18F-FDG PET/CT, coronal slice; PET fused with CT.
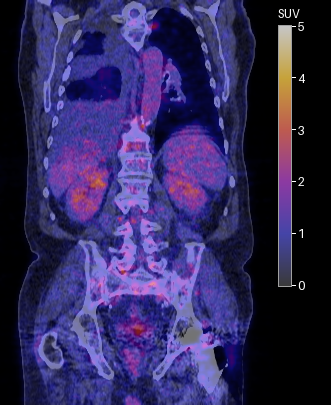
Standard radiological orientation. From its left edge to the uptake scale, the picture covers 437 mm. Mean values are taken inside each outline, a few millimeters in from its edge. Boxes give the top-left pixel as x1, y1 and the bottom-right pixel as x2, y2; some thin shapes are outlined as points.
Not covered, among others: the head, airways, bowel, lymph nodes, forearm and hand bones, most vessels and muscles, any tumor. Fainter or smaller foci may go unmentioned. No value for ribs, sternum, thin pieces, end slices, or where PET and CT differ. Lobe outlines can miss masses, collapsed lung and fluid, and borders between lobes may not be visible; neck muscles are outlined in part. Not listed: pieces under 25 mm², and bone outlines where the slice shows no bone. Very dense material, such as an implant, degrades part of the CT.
The plane lies in the back part of the trunk.
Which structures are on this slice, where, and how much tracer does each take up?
Left kidney, x1=164 y1=174 x2=205 y2=213, SUVmean 2.0. Right kidney, x1=66 y1=169 x2=108 y2=220, SUVmean 2.1. Liver x1=48 y1=148 x2=107 y2=198: SUVmean 1.7. Left lower lobe outline 150,43 156,43 159,47 175,52 178,56 203,62 205,74 208,77 210,93 212,94 217,125 222,137 223,153 209,134 213,127 205,123 180,123 179,125 170,126 165,131 167,140 162,141 155,151 155,129 159,107 162,102 162,94 168,96 169,92 175,92 174,95 168,96 169,102 180,103 182,101 184,107 187,96 181,89 183,77 180,71 173,65 171,59 167,59 164,63 161,49: SUVmean 0.5. The right lower lobe is at x1=98 y1=69 x2=119 y2=83 and x1=67 y1=84 x2=81 y2=93 and x1=92 y1=79 x2=96 y2=81. Right middle lobe at x1=105 y1=81 x2=119 y2=95 and x1=80 y1=84 x2=103 y2=96. Left upper lobe x1=150 y1=9 x2=203 y2=61: SUVmean 0.4. Right upper lobe at x1=75 y1=49 x2=106 y2=57 and x1=90 y1=43 x2=95 y2=48. Spleen x1=162 y1=135 x2=226 y2=190: SUVmean 1.6. The aorta is at x1=141 y1=47 x2=161 y2=125, SUVmean 1.6. Pulmonary artery at x1=166 y1=66 x2=177 y2=81. The left deep back muscles are at x1=139 y1=0 x2=151 y2=5. Right deep back muscles: x1=111 y1=0 x2=126 y2=8. The right gluteus maximus is at x1=38 y1=307 x2=41 y2=312 and x1=56 y1=390 x2=58 y2=396. Left gluteus medius, x1=199 y1=251 x2=232 y2=329, SUVmean 0.9. The right gluteus medius is at x1=40 y1=246 x2=83 y2=333, SUVmean 0.7. The left gluteus minimus is at outline 194,292 196,292 198,305 210,322 208,325 202,323 197,318 197,313 195,312 194,304 192,303, SUVmean 1.0. Right gluteus minimus: outline 80,294 81,305 72,320 63,329 54,329 58,322 70,312. Left psoas, x1=152 y1=178 x2=172 y2=222, SUVmean 0.6. Left iliacus at x1=176 y1=257 x2=180 y2=265. Right psoas x1=100 y1=180 x2=116 y2=228: SUVmean 0.9. The left hip bone is at outline 189,242 201,242 204,244 201,258 199,259 199,267 190,292 192,314 201,324 202,336 193,348 186,348 180,351 173,358 163,376 156,380 153,378 153,369 163,361 167,353 168,339 177,318 177,309 172,303 174,282 172,272 174,270 178,276 188,277 193,269 189,262 186,261 186,244, SUVmean 0.7. Right ilium, acetabulum and ischium, x1=72 y1=240 x2=113 y2=378, SUVmean 0.9. Sacrum, x1=103 y1=264 x2=173 y2=301, SUVmean 1.4. Left femur, x1=195 y1=341 x2=220 y2=393, SUVmean 0.8. The right femur is at x1=38 y1=332 x2=62 y2=368, SUVmean 0.5. The left scapula is at outline 216,0 218,0 218,3 214,21 228,79 228,93 224,100 222,98 225,80 224,66 219,53 216,30 208,15 195,8 196,6 210,6, SUVmean 0.7. Right scapula, outline 54,11 62,17 78,16 74,20 67,21 61,28 55,47 53,70 49,81 50,106 46,111 43,100 43,84 51,70 54,47 57,40 and x1=37 y1=0 x2=50 y2=5, SUVmean 0.7. Vertebrae (parts of 12 levels) x1=123 y1=2 x2=144 y2=12 and x1=122 y1=9 x2=146 y2=31 and x1=125 y1=30 x2=145 y2=44 and x1=131 y1=45 x2=141 y2=50 and x1=124 y1=122 x2=148 y2=138 and x1=120 y1=139 x2=150 y2=156 and x1=118 y1=157 x2=151 y2=175 and x1=117 y1=178 x2=150 y2=196 and x1=116 y1=199 x2=147 y2=213 and x1=140 y1=219 x2=160 y2=233 and x1=114 y1=221 x2=131 y2=235 and x1=120 y1=236 x2=135 y2=256 and x1=142 y1=236 x2=168 y2=252 and x1=109 y1=247 x2=115 y2=250 and x1=112 y1=253 x2=133 y2=269 and x1=147 y1=257 x2=166 y2=273 and x1=131 y1=268 x2=151 y2=276: SUVmean 1.4. Right ribs: x1=112 y1=15 x2=122 y2=21 and x1=73 y1=30 x2=80 y2=42 and x1=67 y1=52 x2=71 y2=61 and x1=63 y1=67 x2=69 y2=80 and x1=58 y1=86 x2=63 y2=95 and x1=57 y1=101 x2=62 y2=110 and x1=51 y1=116 x2=57 y2=126 and x1=48 y1=137 x2=52 y2=147 and x1=44 y1=157 x2=47 y2=168 and x1=43 y1=187 x2=47 y2=198 and x1=49 y1=212 x2=53 y2=218. The left ribs are at x1=180 y1=7 x2=191 y2=18 and x1=147 y1=9 x2=155 y2=18 and x1=197 y1=26 x2=202 y2=36 and x1=201 y1=43 x2=205 y2=51 and x1=205 y1=60 x2=210 y2=70 and x1=209 y1=79 x2=214 y2=87 and x1=214 y1=96 x2=218 y2=108 and x1=219 y1=118 x2=222 y2=128 and x1=224 y1=141 x2=226 y2=153 and x1=229 y1=176 x2=233 y2=186 and x1=224 y1=206 x2=226 y2=213.